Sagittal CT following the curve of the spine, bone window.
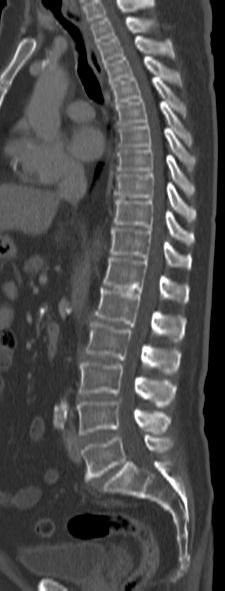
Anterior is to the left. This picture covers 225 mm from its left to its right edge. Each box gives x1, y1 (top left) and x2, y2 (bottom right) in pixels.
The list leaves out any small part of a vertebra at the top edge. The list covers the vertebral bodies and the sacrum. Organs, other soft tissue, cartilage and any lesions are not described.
Vertebral levels from the top down:
T1: x1=85 y1=1 x2=104 y2=17 (cut by the top edge)
T2: x1=91 y1=21 x2=112 y2=39
T3: x1=100 y1=40 x2=122 y2=59
T4: x1=107 y1=60 x2=131 y2=80
T5: x1=113 y1=80 x2=139 y2=101
T6: x1=118 y1=102 x2=146 y2=125
T7: x1=120 y1=126 x2=149 y2=146
T8: x1=120 y1=150 x2=153 y2=170
T9: x1=118 y1=176 x2=154 y2=197
T10: x1=115 y1=201 x2=153 y2=225
T11: x1=112 y1=228 x2=149 y2=254
T12: x1=105 y1=258 x2=146 y2=288
L1: x1=98 y1=291 x2=139 y2=323
L2: x1=87 y1=323 x2=129 y2=356
L3: x1=81 y1=363 x2=122 y2=392
L4: x1=78 y1=402 x2=117 y2=433
L5: x1=83 y1=438 x2=124 y2=476
Sacrum and coccyx: x1=104 y1=459 x2=188 y2=581